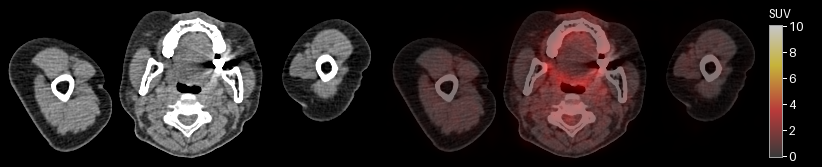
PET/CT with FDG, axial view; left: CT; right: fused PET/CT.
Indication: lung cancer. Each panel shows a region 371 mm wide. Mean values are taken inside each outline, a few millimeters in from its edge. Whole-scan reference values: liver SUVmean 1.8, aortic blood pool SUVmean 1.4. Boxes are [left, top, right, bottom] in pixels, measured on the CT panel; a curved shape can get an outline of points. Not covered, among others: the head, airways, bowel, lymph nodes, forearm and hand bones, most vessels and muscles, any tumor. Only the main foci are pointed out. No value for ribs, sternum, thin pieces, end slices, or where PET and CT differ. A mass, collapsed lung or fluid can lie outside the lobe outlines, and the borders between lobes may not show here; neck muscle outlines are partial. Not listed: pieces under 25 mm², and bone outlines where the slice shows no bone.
Level of the upper cervical spine.
Left humerus, [316, 54, 337, 81], SUVmean about 0.5. Right humerus [51, 74, 73, 101]: SUVmean about 0.5. The cervical vertebrae (parts of two levels) are at [182, 93, 195, 99] and [163, 101, 210, 137].
Focal uptake at the level of the upper neck, near the midline, in front of the spine, at [160, 62, 216, 89]: peak SUV 3.7 in this picture. There is a focus of increased uptake at the level of the upper neck, over 4 cm in front of the spine, near the midline (peak SUV 2.7 in this picture), at [179, 31, 189, 37].